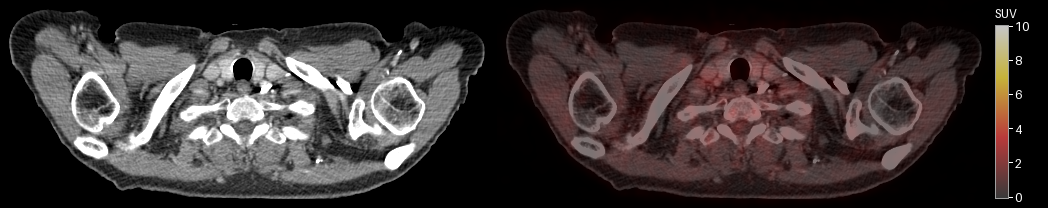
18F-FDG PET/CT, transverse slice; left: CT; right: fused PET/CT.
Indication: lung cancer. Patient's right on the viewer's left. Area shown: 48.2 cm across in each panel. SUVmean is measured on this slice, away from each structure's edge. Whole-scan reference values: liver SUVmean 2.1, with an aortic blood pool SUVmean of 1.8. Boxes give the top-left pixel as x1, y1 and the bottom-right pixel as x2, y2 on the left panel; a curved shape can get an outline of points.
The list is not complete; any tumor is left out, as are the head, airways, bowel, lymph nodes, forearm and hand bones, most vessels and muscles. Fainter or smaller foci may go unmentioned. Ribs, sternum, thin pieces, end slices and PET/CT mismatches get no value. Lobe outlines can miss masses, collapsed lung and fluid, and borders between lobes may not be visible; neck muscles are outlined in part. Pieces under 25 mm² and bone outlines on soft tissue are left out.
The slice passes through the thoracic inlet.
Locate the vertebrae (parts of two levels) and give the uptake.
At x1=227 y1=98 x2=263 y2=120 and outline 221,125 232,128 243,142 249,138 255,127 263,127 264,125 268,125 268,127 251,144 243,147 234,138 224,133 221,130 and x1=204 y1=128 x2=222 y2=144 and x1=266 y1=128 x2=285 y2=143; SUVmean 1.3.
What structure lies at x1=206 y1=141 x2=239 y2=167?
Right deep back muscles, SUVmean 0.7.
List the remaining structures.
Right ribs: x1=181 y1=105 x2=222 y2=120 and x1=190 y1=126 x2=209 y2=138
Left thyroid lobe: x1=246 y1=55 x2=264 y2=83
Left scapula: x1=348 y1=99 x2=388 y2=139 and x1=385 y1=144 x2=413 y2=170; SUVmean 0.6
Right clavicle: outline 192,65 195,65 192,75 163,112 148,139 128,147 130,135 144,128 166,85; SUVmean 0.5
Right scapula: x1=75 y1=136 x2=106 y2=159; SUVmean 0.3
Left clavicle: x1=285 y1=57 x2=329 y2=87; SUVmean 0.7
Left deep back muscles: x1=252 y1=139 x2=282 y2=169; SUVmean 0.8
Left humerus: x1=371 y1=77 x2=424 y2=134; SUVmean 0.3
Left ribs: x1=289 y1=100 x2=314 y2=115 and x1=265 y1=104 x2=278 y2=108 and x1=281 y1=127 x2=307 y2=139
Right humerus: x1=71 y1=72 x2=119 y2=133; SUVmean 0.5
Right thyroid lobe: x1=219 y1=53 x2=240 y2=80